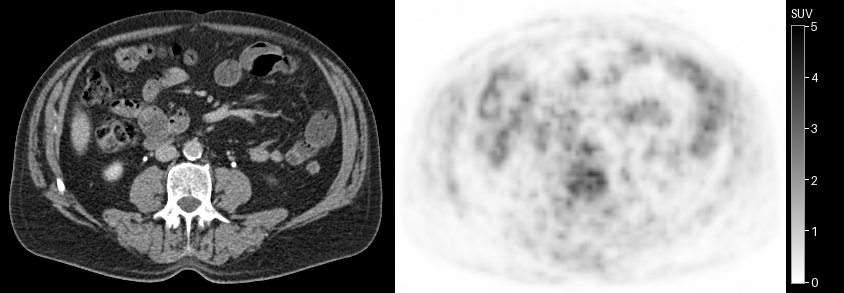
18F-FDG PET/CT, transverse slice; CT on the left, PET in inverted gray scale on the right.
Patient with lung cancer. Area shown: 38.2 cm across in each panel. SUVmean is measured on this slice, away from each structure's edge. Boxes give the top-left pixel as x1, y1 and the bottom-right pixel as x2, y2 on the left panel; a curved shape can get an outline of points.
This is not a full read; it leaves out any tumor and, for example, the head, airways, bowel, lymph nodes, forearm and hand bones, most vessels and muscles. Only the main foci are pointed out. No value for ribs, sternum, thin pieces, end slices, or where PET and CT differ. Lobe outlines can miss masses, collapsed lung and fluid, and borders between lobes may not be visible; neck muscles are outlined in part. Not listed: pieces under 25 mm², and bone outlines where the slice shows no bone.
The slice passes through the abdomen.
| Structure | Location | Uptake |
|---|---|---|
| right kidney | x1=103 y1=161 x2=122 y2=180 | - |
| liver | x1=71 y1=109 x2=89 y2=153 | - |
| aorta | x1=183 y1=138 x2=202 y2=159 | SUVmean 2.6 |
| inferior vena cava | x1=156 y1=143 x2=176 y2=160 | SUVmean 1.2 |
| left deep back muscles | x1=196 y1=225 x2=258 y2=264 | SUVmean 0.7 |
| right deep back muscles | x1=120 y1=223 x2=184 y2=261 | SUVmean 0.8 |
| left psoas | x1=216 y1=168 x2=249 y2=210 | SUVmean 0.9 |
| right psoas | x1=130 y1=168 x2=162 y2=210 | SUVmean 0.8 |
| vertebra | x1=154 y1=163 x2=228 y2=233 | SUVmean 2.5 |
| right rib | x1=57 y1=178 x2=62 y2=190 | - |